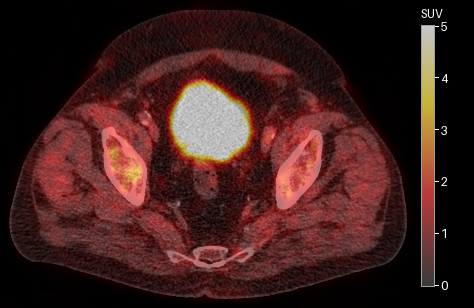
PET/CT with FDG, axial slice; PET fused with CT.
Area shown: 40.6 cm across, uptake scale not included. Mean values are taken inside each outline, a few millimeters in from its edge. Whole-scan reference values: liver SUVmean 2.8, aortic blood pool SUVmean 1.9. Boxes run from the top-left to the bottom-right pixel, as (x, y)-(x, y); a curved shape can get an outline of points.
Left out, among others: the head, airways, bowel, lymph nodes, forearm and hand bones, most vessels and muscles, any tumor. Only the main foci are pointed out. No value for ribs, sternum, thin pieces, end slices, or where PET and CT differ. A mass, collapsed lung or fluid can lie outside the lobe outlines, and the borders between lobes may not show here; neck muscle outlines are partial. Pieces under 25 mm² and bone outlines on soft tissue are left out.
Pelvis.
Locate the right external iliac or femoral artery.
At (138, 111)-(149, 124).
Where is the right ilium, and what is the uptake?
At (103, 128)-(146, 205); SUVmean 2.1.
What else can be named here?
Right iliac vein: (149, 122)-(159, 139)
Right gluteus medius: (37, 140)-(88, 215); SUVmean 1.2
Left iliopsoas: (270, 113)-(332, 162); SUVmean 1.3
Right gluteus maximus: (43, 220)-(168, 273); SUVmean 0.7
Left ilium: (277, 129)-(322, 209); SUVmean 1.8
Left gluteus minimus: outline (337, 136) (346, 137) (350, 142) (350, 150) (339, 173) (313, 198) (304, 198) (307, 189) (324, 172); SUVmean 0.9
Left gluteus maximus: (249, 228)-(374, 275); SUVmean 0.8
Sacrum: (166, 246)-(254, 267); SUVmean 1.0
Urinary bladder: (174, 83)-(247, 158); peak above SUV 5, the top of the scale
Left external iliac vein: (261, 134)-(269, 152)
Left gluteus medius: (292, 142)-(383, 227); SUVmean 1.1
Right gluteus minimus: outline (77, 134) (85, 136) (92, 162) (114, 186) (119, 199) (98, 192) (78, 173) (70, 158); SUVmean 0.9
Right iliopsoas: (91, 108)-(148, 155); SUVmean 1.2
Left external iliac artery: (264, 125)-(274, 138)